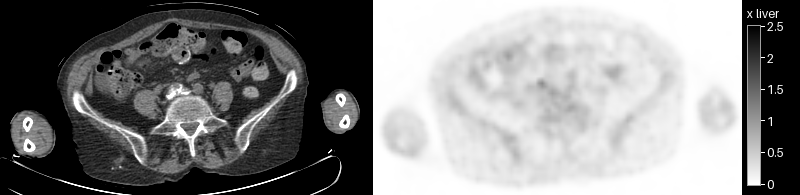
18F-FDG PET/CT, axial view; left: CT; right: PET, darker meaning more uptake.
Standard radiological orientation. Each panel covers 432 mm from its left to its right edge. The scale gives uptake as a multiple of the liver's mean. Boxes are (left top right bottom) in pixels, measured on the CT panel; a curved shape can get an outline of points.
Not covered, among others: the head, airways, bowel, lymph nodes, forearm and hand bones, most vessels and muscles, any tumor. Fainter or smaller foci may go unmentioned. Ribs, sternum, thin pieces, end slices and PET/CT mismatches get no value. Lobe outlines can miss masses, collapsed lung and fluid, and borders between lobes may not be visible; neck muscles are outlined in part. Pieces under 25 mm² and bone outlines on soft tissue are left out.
Level of the iliac crests.
| Structure | Location | Uptake |
|---|---|---|
| left common iliac artery | (193 84 202 93) | - |
| right common iliac artery | (170 83 182 94) | - |
| left iliac vein | (181 89 189 94) | - |
| left deep back muscles | (197 140 235 166) | mean uptake 0.2 times the liver's |
| right deep back muscles | (149 141 188 172) | mean uptake 0.2 times the liver's |
| left gluteus medius | outline 282,100 285,102 275,120 261,133 252,136 255,127 | - |
| right gluteus medius | outline 92,120 121,135 127,141 129,150 125,150 108,135 93,126 | - |
| left psoas | (212 83 232 108) | mean uptake 0.3 times the liver's |
| right psoas | (134 91 157 116) | mean uptake 0.5 times the liver's |
| left ilium | outline 292,70 296,76 294,88 254,125 248,144 241,151 236,141 237,131 275,100 | mean uptake 0.5 times the liver's |
| right ilium | outline 76,91 100,118 143,138 146,151 142,163 121,133 75,107 73,95 | mean uptake 0.6 times the liver's |
| vertebra | outline 186,97 200,98 216,118 226,122 212,131 199,131 193,139 194,155 191,154 188,141 181,134 152,132 166,118 172,103 | mean uptake 0.6 times the liver's |